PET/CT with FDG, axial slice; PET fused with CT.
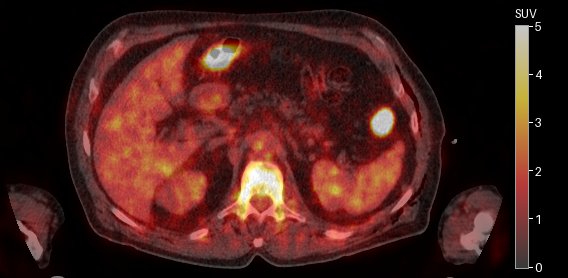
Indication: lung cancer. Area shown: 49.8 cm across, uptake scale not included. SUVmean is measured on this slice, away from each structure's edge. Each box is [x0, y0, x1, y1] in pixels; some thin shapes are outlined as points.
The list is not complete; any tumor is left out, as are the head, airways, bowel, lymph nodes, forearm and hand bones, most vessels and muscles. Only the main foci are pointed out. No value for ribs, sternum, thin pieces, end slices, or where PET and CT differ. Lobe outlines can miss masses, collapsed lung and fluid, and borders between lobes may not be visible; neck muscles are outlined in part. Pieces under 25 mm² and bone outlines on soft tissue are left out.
Abdomen.
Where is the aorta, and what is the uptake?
At [251, 130, 276, 156]; mean SUV 2.0.
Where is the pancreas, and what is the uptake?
Outline 264,90 294,100 303,110 303,115 310,117 310,124 319,124 322,132 317,135 309,132 303,123 295,123 296,115 286,116 274,106 243,110 240,116 229,113 229,107 238,97; mean SUV 0.8.
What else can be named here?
Portal or splenic vein: [171, 125, 214, 138] and [340, 154, 350, 167]; mean SUV 1.2
Spleen: [312, 144, 402, 213]; mean SUV 2.2
Right paraspinal muscles: [188, 222, 251, 255]; mean SUV 1.0
Right ribs: [89, 79, 97, 101] and [83, 133, 90, 155] and [112, 208, 139, 227] and [191, 228, 207, 238]
Right kidney: [158, 171, 207, 212]; mean SUV 2.0
Left paraspinal muscles: [266, 222, 327, 255]; mean SUV 1.2
Vertebrae (parts of two levels): [221, 162, 303, 221] and [254, 239, 262, 246]; mean SUV 4.4
Stomach with its contents: [191, 84, 231, 109]; mean SUV 1.8
Left adrenal: [286, 133, 302, 158]
Right humerus: [19, 222, 41, 258]; mean SUV 0.6
Liver: [94, 34, 203, 221]; mean SUV 1.9
IVC: [209, 136, 228, 146]
Left ribs: [395, 84, 404, 96] and [412, 113, 417, 132] and [391, 191, 410, 212] and [324, 231, 350, 238]
There is increased uptake outside the named organs at [205, 46, 233, 68] and [372, 110, 392, 134] (highest among them: peak above the display maximum of SUV 5).